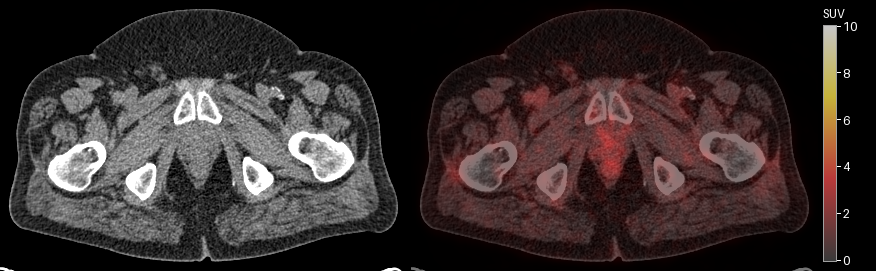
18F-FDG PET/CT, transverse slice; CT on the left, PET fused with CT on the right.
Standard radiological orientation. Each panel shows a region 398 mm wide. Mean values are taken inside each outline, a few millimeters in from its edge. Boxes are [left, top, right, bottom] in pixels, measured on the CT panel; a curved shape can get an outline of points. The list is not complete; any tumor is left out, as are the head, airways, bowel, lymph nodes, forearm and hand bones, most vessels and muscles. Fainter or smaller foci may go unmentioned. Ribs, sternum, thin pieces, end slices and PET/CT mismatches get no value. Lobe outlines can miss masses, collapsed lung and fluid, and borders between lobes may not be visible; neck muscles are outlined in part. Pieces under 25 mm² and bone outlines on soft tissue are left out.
The slice passes through the pelvis.
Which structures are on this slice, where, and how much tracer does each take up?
[{"structure": "right femoral artery", "location": "[115, 94, 120, 99]"}, {"structure": "left gluteus maximus", "location": "[219, 175, 369, 242]", "uptake": "mean SUV 0.7"}, {"structure": "right gluteus maximus", "location": "[31, 189, 180, 241]", "uptake": "mean SUV 0.7"}, {"structure": "left iliopsoas muscle", "location": "[290, 102, 312, 127]", "uptake": "mean SUV 0.9"}, {"structure": "right iliopsoas muscle", "location": "[85, 112, 104, 138]", "uptake": "mean SUV 1.1"}, {"structure": "left ischium", "location": "[242, 157, 272, 194]", "uptake": "mean SUV 1.0"}, {"structure": "left body of the pubic bone", "location": "[198, 88, 221, 124]", "uptake": "mean SUV 1.0"}, {"structure": "right ischium", "location": "[125, 163, 155, 199]", "uptake": "mean SUV 1.0"}, {"structure": "right body of the pubic bone", "location": "[173, 91, 194, 125]", "uptake": "mean SUV 1.6"}, {"structure": "left femur", "location": "[288, 131, 353, 181]", "uptake": "mean SUV 0.6"}, {"structure": "right femur", "location": "[48, 140, 106, 191]", "uptake": "mean SUV 0.6"}]